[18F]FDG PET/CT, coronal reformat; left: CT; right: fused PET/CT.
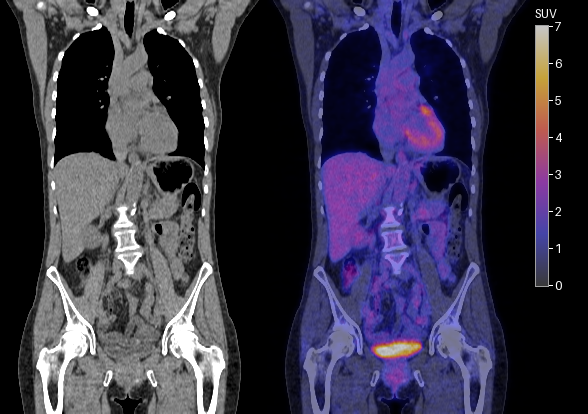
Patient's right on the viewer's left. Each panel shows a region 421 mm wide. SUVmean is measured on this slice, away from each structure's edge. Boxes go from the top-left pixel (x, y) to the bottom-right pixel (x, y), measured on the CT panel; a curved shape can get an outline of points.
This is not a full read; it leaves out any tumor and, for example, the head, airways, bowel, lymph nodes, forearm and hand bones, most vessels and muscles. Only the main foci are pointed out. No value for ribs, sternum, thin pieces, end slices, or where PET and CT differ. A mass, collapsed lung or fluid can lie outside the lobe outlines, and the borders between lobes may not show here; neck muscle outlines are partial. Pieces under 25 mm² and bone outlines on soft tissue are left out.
The plane lies in the middle of the trunk.
Left adrenal: (144, 187) to (146, 194). The bladder is at (103, 339) to (153, 359), peak above the display maximum of SUV 7. Right kidney (81, 227) to (99, 248): mean SUV 2.5. Liver, (55, 152) to (113, 261) and (118, 165) to (125, 175) and (157, 155) to (173, 158), mean SUV 2.4. Lower lobe of the left lung, (168, 112) to (203, 168), mean SUV 0.4. The lower lobe of the right lung is at (54, 118) to (113, 162), mean SUV 0.4. Middle lobe of the right lung, (55, 90) to (108, 128), mean SUV 0.5. The upper lobe of the left lung is at (143, 30) to (202, 125), mean SUV 0.5. The upper lobe of the right lung is at (57, 28) to (113, 95), mean SUV 0.4. The pancreas is at (151, 200) to (159, 214). Stomach with its contents, (146, 157) to (193, 214), mean SUV 0.6. Left lobe of the thyroid: (135, 4) to (138, 10). Right lobe of the thyroid: (121, 0) to (125, 14). Heart muscle outline (156, 107) (163, 109) (177, 127) (178, 143) (175, 149) (169, 153) (152, 153) (144, 149) (140, 143) (142, 135) (146, 143) (156, 150) (169, 148) (173, 143) (173, 129) (160, 113) (153, 111): mean SUV 2.7. The left atrium is at outline (142, 101) (145, 101) (151, 112) (142, 134) (140, 129) (126, 117) (130, 120) (139, 118) (143, 110). Right atrium, (105, 103) to (133, 145), mean SUV 1.8. Left ventricle (143, 112) to (172, 149): mean SUV 2.7. Aorta, (125, 161) to (142, 209) and (121, 52) to (147, 76) and (119, 88) to (127, 96), mean SUV 1.7. Left iliac artery: outline (140, 262) (146, 266) (158, 285) (159, 304) (156, 301) (153, 288) (150, 286) (149, 277) (143, 273) (140, 267). The right iliac artery is at (107, 272) to (120, 286) and (97, 300) to (101, 306). Left iliac vein at (133, 262) to (141, 278). Left external iliac vein at (158, 305) to (162, 314). Right common iliac vein at (112, 259) to (120, 273). The right iliac vein is at (95, 307) to (101, 316). IVC outline (112, 144) (117, 144) (118, 146) (125, 144) (127, 153) (122, 161) (122, 166) (117, 170) (117, 183) (114, 185) (111, 198) (107, 203) (106, 187) (114, 171) (113, 161) (115, 160): mean SUV 1.2. Pulmonary artery (125, 69) to (150, 91): mean SUV 1.8. Left gluteus medius (203, 275) to (221, 340): mean SUV 0.6. Right gluteus medius (34, 287) to (52, 349): mean SUV 0.8. Left gluteus minimus, (194, 290) to (210, 342), mean SUV 0.7. The right gluteus minimus is at (46, 285) to (63, 342), mean SUV 0.7. Left iliopsoas muscle outline (150, 245) (164, 260) (169, 272) (171, 286) (176, 296) (181, 296) (186, 291) (197, 274) (195, 286) (188, 299) (181, 305) (176, 314) (169, 319) (162, 312) (156, 285) (154, 284) (154, 275) (148, 252): mean SUV 0.7. Right iliopsoas muscle, (63, 260) to (104, 321), mean SUV 0.7. Left iliac bone and acetabulum outline (203, 262) (209, 264) (211, 273) (202, 281) (195, 296) (190, 317) (193, 329) (191, 332) (177, 332) (172, 338) (168, 338) (164, 355) (162, 353) (162, 339) (165, 328) (171, 318) (178, 314) (184, 303) (189, 299) (196, 286): mean SUV 1.0. Left ischiopubic ramus at (146, 369) to (155, 385). The right iliac bone and acetabulum are at outline (50, 266) (54, 266) (75, 310) (90, 324) (94, 333) (94, 353) (91, 353) (90, 343) (86, 338) (85, 340) (80, 334) (66, 332) (67, 317) (62, 294) (56, 283) (46, 274) (46, 270), mean SUV 1.0. Right ischiopubic ramus: (104, 371) to (111, 385). The left clavicle is at (165, 11) to (174, 20). The right clavicle is at (87, 7) to (97, 16). Left femur (170, 332) to (224, 413): mean SUV 0.7. Right femur (37, 332) to (86, 413): mean SUV 0.7. Right humerus: (38, 2) to (41, 6). The vertebrae (parts of three levels) are at (114, 208) to (131, 226) and (114, 230) to (139, 250) and (118, 253) to (139, 273), mean SUV 1.8. Right ribs at (93, 24) to (100, 29) and (73, 34) to (78, 40) and (59, 52) to (62, 59) and (53, 71) to (57, 81) and (52, 92) to (56, 100) and (51, 109) to (55, 117) and (52, 129) to (55, 139) and (50, 157) to (53, 166) and (51, 180) to (54, 188) and (53, 206) to (56, 213). The left ribs are at (157, 28) to (165, 35) and (179, 39) to (183, 46) and (193, 58) to (197, 66) and (198, 79) to (202, 87) and (201, 101) to (204, 108) and (203, 118) to (207, 126) and (203, 137) to (207, 147) and (204, 165) to (207, 173) and (204, 185) to (206, 192) and (201, 208) to (203, 214).